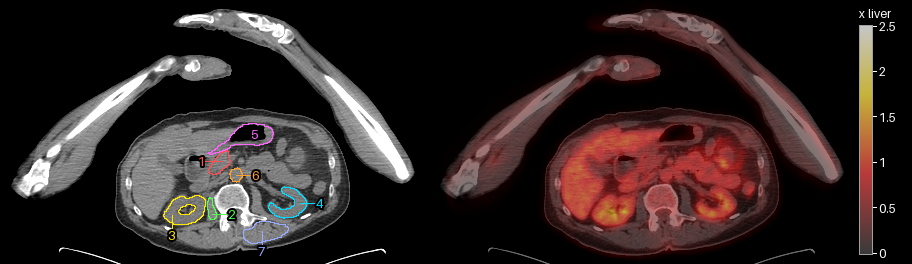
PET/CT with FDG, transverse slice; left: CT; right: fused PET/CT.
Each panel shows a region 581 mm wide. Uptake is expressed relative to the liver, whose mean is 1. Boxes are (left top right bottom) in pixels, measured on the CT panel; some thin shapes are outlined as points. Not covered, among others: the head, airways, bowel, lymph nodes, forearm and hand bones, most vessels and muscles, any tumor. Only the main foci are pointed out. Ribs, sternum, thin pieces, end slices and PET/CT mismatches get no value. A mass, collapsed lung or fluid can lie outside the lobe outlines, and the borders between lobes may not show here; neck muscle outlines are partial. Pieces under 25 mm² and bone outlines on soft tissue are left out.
Abdominal level.
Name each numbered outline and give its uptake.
1: pancreas, mean uptake 0.7 times the liver's
2: right psoas, mean uptake 0.2 times the liver's
3: right kidney, mean uptake 1.2 times the liver's
4: left kidney, mean uptake 1.1 times the liver's
5: stomach, mean uptake 0.3 times the liver's
6: aorta, mean uptake 0.8 times the liver's
7: left deep back muscles, mean uptake 0.2 times the liver's
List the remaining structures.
Gallbladder: (159 156 182 173); mean uptake 0.5 times the liver's
Liver: (132 128 235 219); mean uptake on this slice 0.9 times the whole liver's mean
Inferior vena cava: (213 178 217 182)
Right deep back muscles: (181 229 234 246); mean uptake 0.2 times the liver's
Left psoas: (251 188 262 211); mean uptake 0.2 times the liver's
Right humerus: (32 183 44 192)
Vertebrae (parts of two levels): (215 184 265 230) and (241 220 244 225) and (225 223 229 230); mean uptake 0.6 times the liver's
Right ribs: (126 178 130 188) and (134 207 140 215) and (165 227 173 230)
Left ribs: (329 158 334 167) and (329 185 333 196) and (300 213 309 218)